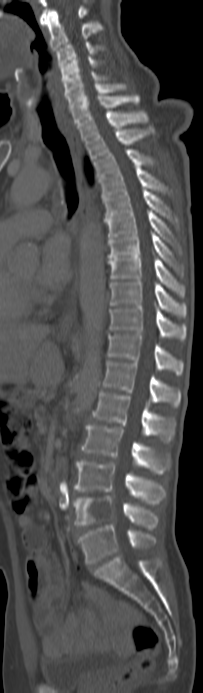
CT, curved sagittal reformat along the spine, bone window.
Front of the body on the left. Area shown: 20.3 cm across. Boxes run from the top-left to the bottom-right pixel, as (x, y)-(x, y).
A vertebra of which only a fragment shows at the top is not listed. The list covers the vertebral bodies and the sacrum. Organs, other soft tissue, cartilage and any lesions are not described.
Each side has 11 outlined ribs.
Numbering runs down from C1 and counts 12 vertebrae as thoracic, with or without ribs. That leaves five lumbar vertebrae above the sacrum. Other ways of numbering can give other names.
[{"structure": "C1", "location": "(39, 12)-(46, 26) (front arch)"}, {"structure": "C2", "location": "(47, 9)-(67, 50) (with the dens)"}, {"structure": "C3", "location": "(58, 46)-(74, 62)"}, {"structure": "C4", "location": "(61, 63)-(77, 76)"}, {"structure": "C5", "location": "(63, 77)-(80, 90)"}, {"structure": "C6", "location": "(68, 89)-(85, 104)"}, {"structure": "C7", "location": "(72, 105)-(88, 119)"}, {"structure": "T1", "location": "(80, 120)-(97, 137)"}, {"structure": "T2", "location": "(87, 139)-(106, 157)"}, {"structure": "T3", "location": "(97, 157)-(118, 175)"}, {"structure": "T4", "location": "(101, 176)-(124, 194)"}, {"structure": "T5", "location": "(105, 195)-(130, 216)"}, {"structure": "T6", "location": "(108, 216)-(136, 236)"}, {"structure": "T7", "location": "(110, 237)-(139, 254)"}, {"structure": "T8", "location": "(111, 258)-(141, 278)"}, {"structure": "T9", "location": "(111, 282)-(141, 304)"}, {"structure": "T10", "location": "(111, 309)-(141, 329)"}, {"structure": "T11", "location": "(108, 336)-(141, 359)"}, {"structure": "T12", "location": "(105, 363)-(136, 389)"}, {"structure": "L1", "location": "(97, 393)-(130, 422)"}, {"structure": "L2", "location": "(84, 426)-(121, 455)"}, {"structure": "L3", "location": "(78, 462)-(114, 490)"}, {"structure": "L4", "location": "(76, 496)-(110, 524)"}, {"structure": "L5", "location": "(81, 525)-(117, 563)"}, {"structure": "sacrum and coccyx", "location": "(95, 555)-(178, 674)"}]